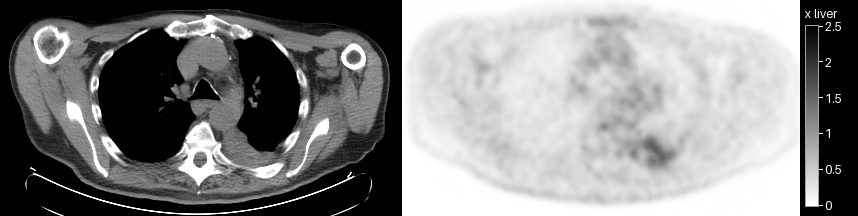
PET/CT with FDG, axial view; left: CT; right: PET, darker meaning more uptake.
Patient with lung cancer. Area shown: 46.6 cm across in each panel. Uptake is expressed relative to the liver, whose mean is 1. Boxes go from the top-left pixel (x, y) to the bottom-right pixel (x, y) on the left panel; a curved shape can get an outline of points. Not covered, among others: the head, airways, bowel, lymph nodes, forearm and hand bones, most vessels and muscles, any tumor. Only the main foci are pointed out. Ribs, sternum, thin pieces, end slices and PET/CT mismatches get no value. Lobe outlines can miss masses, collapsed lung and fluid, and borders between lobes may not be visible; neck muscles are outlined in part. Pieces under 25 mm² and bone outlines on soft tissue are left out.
The slice passes through the chest.
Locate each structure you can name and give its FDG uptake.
Right lower lobe (115, 116) to (193, 159): mean uptake 0.3 times the liver's. The left upper lobe is at (235, 38) to (298, 141), mean uptake 0.3 times the liver's. Right upper lobe, (98, 30) to (192, 142), mean uptake 0.2 times the liver's. Aorta (196, 38) to (227, 70) and (210, 98) to (242, 130): mean uptake 0.8 times the liver's. The left deep back muscles are at (204, 175) to (232, 190), mean uptake 0.4 times the liver's. Right deep back muscles, (163, 172) to (194, 189), mean uptake 0.4 times the liver's. Left humerus (342, 44) to (365, 68): mean uptake 0.3 times the liver's. Right humerus, (34, 25) to (69, 63), mean uptake 0.3 times the liver's. Left scapula at outline (324, 119) (328, 121) (326, 132) (319, 134) (312, 140) (301, 166) (295, 173) (288, 175) (289, 171) (295, 169) (301, 163) (312, 134) (317, 125). The right scapula is at outline (68, 101) (77, 104) (97, 161) (106, 171) (105, 175) (96, 165) (90, 143) (82, 127) (69, 116). Sternum at (180, 14) to (233, 35). Vertebrae (parts of two levels), (187, 123) to (215, 146) and outline (192, 148) (208, 150) (214, 163) (227, 173) (209, 174) (198, 184) (190, 174) (174, 168) (174, 164) (187, 158), mean uptake 0.6 times the liver's. The right ribs are at (129, 30) to (146, 41) and (99, 50) to (112, 65) and (91, 77) to (97, 92) and (92, 105) to (100, 122) and (102, 137) to (120, 161) and (177, 144) to (187, 157). The left ribs are at (273, 40) to (287, 55) and (297, 70) to (306, 86) and (299, 100) to (307, 116) and (284, 132) to (298, 150) and (214, 144) to (234, 165) and (251, 163) to (282, 177).
Focal uptake in the chest, left of the midline, at (244, 140) to (264, 161): peak uptake 1.6 times the liver's mean.